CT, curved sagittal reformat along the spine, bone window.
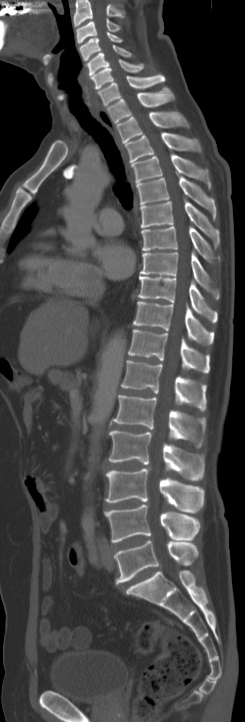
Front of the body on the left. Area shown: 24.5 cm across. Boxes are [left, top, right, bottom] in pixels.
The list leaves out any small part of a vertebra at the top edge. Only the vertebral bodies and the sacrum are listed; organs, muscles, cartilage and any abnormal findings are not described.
[{"structure": "C2", "location": "[73, 0, 92, 25] (only partly shown)"}, {"structure": "C3", "location": "[76, 23, 95, 41]"}, {"structure": "C4", "location": "[81, 39, 99, 56]"}, {"structure": "C5", "location": "[89, 55, 104, 70]"}, {"structure": "C6", "location": "[93, 70, 110, 84]"}, {"structure": "C7", "location": "[101, 84, 119, 101]"}, {"structure": "T1", "location": "[108, 102, 129, 120]"}, {"structure": "T2", "location": "[119, 118, 141, 139]"}, {"structure": "T3", "location": "[127, 139, 150, 159]"}, {"structure": "T4", "location": "[134, 157, 160, 180]"}, {"structure": "T5", "location": "[139, 180, 167, 202]"}, {"structure": "T6", "location": "[142, 203, 172, 226]"}, {"structure": "T7", "location": "[143, 228, 177, 249]"}, {"structure": "T8", "location": "[143, 253, 177, 274]"}, {"structure": "T9", "location": "[142, 278, 175, 299]"}, {"structure": "T10", "location": "[135, 304, 172, 327]"}, {"structure": "T11", "location": "[131, 331, 166, 356]"}, {"structure": "T12", "location": "[123, 362, 160, 389]"}, {"structure": "L1", "location": "[117, 396, 155, 426]"}, {"structure": "L2", "location": "[110, 431, 149, 461]"}, {"structure": "L3", "location": "[108, 471, 146, 502]"}, {"structure": "L4", "location": "[108, 507, 149, 541]"}, {"structure": "L5", "location": "[116, 543, 156, 580]"}, {"structure": "sacrum and coccyx", "location": "[126, 569, 222, 708]"}]